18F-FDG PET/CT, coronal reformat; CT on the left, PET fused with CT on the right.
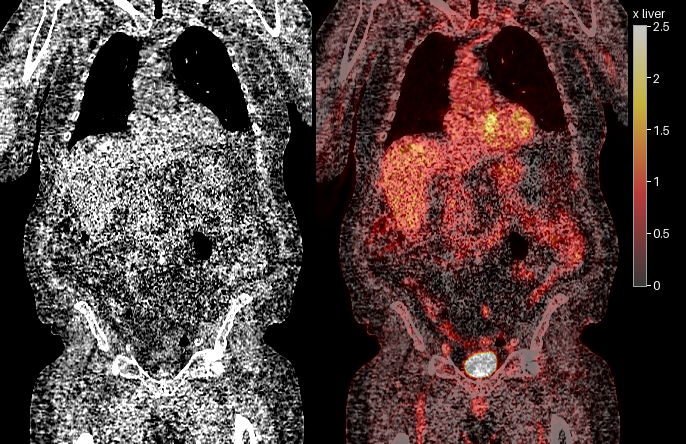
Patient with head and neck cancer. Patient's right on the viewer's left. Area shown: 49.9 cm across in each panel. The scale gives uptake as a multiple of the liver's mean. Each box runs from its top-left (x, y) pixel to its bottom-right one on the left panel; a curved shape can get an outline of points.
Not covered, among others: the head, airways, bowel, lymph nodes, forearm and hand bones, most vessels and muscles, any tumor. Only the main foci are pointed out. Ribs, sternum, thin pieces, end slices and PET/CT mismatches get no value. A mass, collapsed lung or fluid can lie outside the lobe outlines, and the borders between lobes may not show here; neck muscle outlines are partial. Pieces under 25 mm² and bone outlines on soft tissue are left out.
The plane lies in the middle of the trunk.
[{"structure": "bladder", "location": "(159, 365) to (167, 373)"}, {"structure": "gallbladder", "location": "(113, 192) to (127, 209)", "uptake": "about 0.2 x liver"}, {"structure": "liver", "location": "(67, 138) to (195, 236)", "uptake": "mean uptake on this slice 1.0 times the whole liver's mean"}, {"structure": "lower lobe of the right lung", "location": "outline (75, 133) (87, 135) (86, 137) (81, 138) (77, 141) (70, 148) (70, 150) (68, 150) (69, 142)"}, {"structure": "middle lobe of the right lung", "location": "(75, 101) to (131, 135)", "uptake": "about 0.2 x liver"}, {"structure": "upper lobe of the left lung", "location": "(169, 28) to (247, 131)", "uptake": "about 0.1 x liver"}, {"structure": "upper lobe of the right lung", "location": "(83, 34) to (139, 102)", "uptake": "about 0.1 x liver"}, {"structure": "pancreas", "location": "(138, 196) to (159, 228) and (182, 177) to (196, 191)", "uptake": "about 0.6 x liver"}, {"structure": "stomach with its contents", "location": "(199, 160) to (230, 192)", "uptake": "about 0.2 x liver"}, {"structure": "left lobe of the thyroid", "location": "(162, 9) to (170, 18)"}, {"structure": "heart muscle", "location": "outline (191, 101) (203, 103) (218, 116) (221, 129) (220, 138) (216, 143) (202, 147) (186, 146) (172, 135) (167, 125) (167, 120) (175, 123) (177, 128) (188, 139) (193, 141) (206, 141) (214, 135) (216, 129) (214, 120) (204, 109) (193, 106) (180, 115) (175, 115) (174, 107)", "uptake": "about 0.9 x liver"}, {"structure": "right atrium", "location": "(127, 103) to (157, 143)", "uptake": "about 0.9 x liver"}, {"structure": "left ventricle", "location": "(168, 107) to (215, 140)", "uptake": "about 1.1 x liver"}, {"structure": "right ventricle", "location": "(154, 120) to (185, 147)", "uptake": "about 1.0 x liver"}, {"structure": "aorta", "location": "(133, 57) to (165, 118) and (158, 252) to (164, 264)", "uptake": "about 0.9 x liver"}, {"structure": "left external iliac artery", "location": "(194, 338) to (199, 346)"}, {"structure": "right external iliac or femoral artery", "location": "(126, 343) to (131, 351)"}, {"structure": "left external iliac or femoral vein", "location": "(190, 344) to (196, 352)"}, {"structure": "right external iliac or femoral vein", "location": "(127, 347) to (133, 357)"}, {"structure": "portal or splenic vein", "location": "outline (123, 173) (132, 173) (132, 178) (129, 181) (132, 182) (133, 185) (141, 185) (145, 186) (147, 189) (151, 189) (153, 194) (145, 197) (140, 194) (139, 191) (135, 191) (133, 186) (126, 181) (126, 177) (122, 175) and (182, 189) to (185, 195)"}, {"structure": "pulmonary artery", "location": "(157, 79) to (173, 100)", "uptake": "about 0.9 x liver"}, {"structure": "left gluteus medius", "location": "(240, 312) to (259, 357)", "uptake": "about 0.2 x liver"}, {"structure": "left gluteus minimus", "location": "(230, 317) to (246, 361)", "uptake": "about 0.2 x liver"}, {"structure": "right gluteus minimus", "location": "(80, 319) to (91, 348)", "uptake": "about 0.2 x liver"}, {"structure": "left iliopsoas muscle", "location": "outline (231, 302) (229, 314) (218, 328) (211, 345) (200, 346) (200, 322) (204, 321) (210, 324) (219, 317) and (222, 368) to (237, 399)", "uptake": "about 0.2 x liver"}, {"structure": "right iliopsoas muscle", "location": "(97, 318) to (123, 357) and (90, 371) to (104, 396)", "uptake": "about 0.2 x liver"}, {"structure": "left iliac bone, acetabulum and pubis", "location": "outline (241, 293) (250, 296) (251, 301) (235, 312) (231, 327) (225, 337) (226, 343) (223, 351) (212, 359) (210, 374) (200, 377) (193, 377) (188, 374) (169, 398) (165, 395) (163, 382) (174, 378) (185, 367) (194, 353) (203, 349) (213, 348) (219, 328) (229, 316) (235, 297)", "uptake": "about 0.4 x liver"}, {"structure": "right acetabulum and pubis", "location": "outline (116, 355) (134, 359) (144, 372) (160, 382) (161, 393) (158, 398) (155, 398) (137, 377) (124, 377) (121, 374) (113, 374) (112, 362)", "uptake": "about 0.4 x liver"}, {"structure": "right iliac bone", "location": "outline (76, 302) (86, 302) (89, 306) (96, 324) (106, 338) (106, 351) (102, 351) (99, 348) (97, 338) (91, 332) (87, 319) (74, 307)", "uptake": "about 0.4 x liver"}, {"structure": "left clavicle", "location": "(195, 0) to (207, 3)"}, {"structure": "right clavicle", "location": "outline (115, 0) (128, 1) (134, 9) (150, 19) (148, 31) (140, 33) (132, 16) (116, 5)", "uptake": "about 0.5 x liver"}, {"structure": "left femur", "location": "(235, 412) to (255, 443) and (211, 359) to (223, 374)", "uptake": "about 0.1 x liver"}, {"structure": "right femur", "location": "(75, 432) to (92, 443)", "uptake": "about 0.1 x liver"}, {"structure": "left humerus", "location": "(246, 0) to (279, 37)", "uptake": "about 0.2 x liver"}, {"structure": "right humerus", "location": "outline (44, 0) (69, 0) (62, 3) (56, 10) (47, 46) (28, 80) (23, 84) (24, 64) (30, 42) (43, 14)", "uptake": "about 0.2 x liver"}, {"structure": "left scapula", "location": "(230, 0) to (236, 3)"}, {"structure": "right ribs", "location": "(118, 23) to (130, 33) and (101, 37) to (106, 44) and (90, 54) to (93, 61) and (83, 70) to (87, 78) and (77, 92) to (82, 99) and (72, 113) to (78, 119) and (64, 130) to (69, 140) and (63, 158) to (67, 166)"}, {"structure": "left ribs", "location": "(190, 19) to (200, 24) and (214, 32) to (221, 37) and (227, 48) to (233, 55) and (232, 63) to (238, 69) and (240, 84) to (246, 91) and (247, 106) to (252, 112) and (252, 123) to (257, 132) and (257, 152) to (260, 163) and (259, 180) to (263, 187)"}]
On PET there is increased uptake at (149, 353) to (179, 377), in or next to the bladder (peak above the display maximum of 2.5 x liver). The bladder's area of uptake on PET is larger than its outline on the CT.